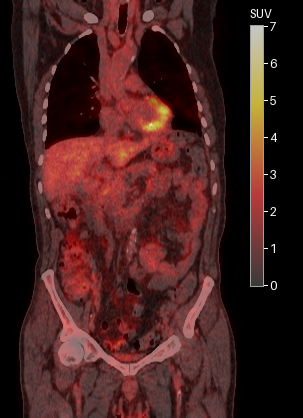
PET/CT with FDG, coronal reformat; fused image.
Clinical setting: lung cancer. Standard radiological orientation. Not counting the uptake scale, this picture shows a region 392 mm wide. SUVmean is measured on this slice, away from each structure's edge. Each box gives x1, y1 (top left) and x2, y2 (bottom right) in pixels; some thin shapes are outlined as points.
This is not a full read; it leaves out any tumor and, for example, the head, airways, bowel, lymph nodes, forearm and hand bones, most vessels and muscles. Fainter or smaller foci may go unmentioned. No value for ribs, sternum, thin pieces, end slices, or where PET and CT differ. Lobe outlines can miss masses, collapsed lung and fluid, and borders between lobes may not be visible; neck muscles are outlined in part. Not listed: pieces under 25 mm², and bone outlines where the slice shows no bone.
The plane lies in the middle of the trunk.
[{"structure": "bladder", "location": "x1=114 y1=352 x2=142 y2=361", "uptake": "SUV up to 2.8 here"}, {"structure": "liver", "location": "x1=42 y1=137 x2=157 y2=200", "uptake": "mean SUV 2.4"}, {"structure": "lower lobe of the left lung", "location": "x1=174 y1=124 x2=179 y2=128"}, {"structure": "lower lobe of the right lung", "location": "outline 74,131 91,134 67,136 61,140 53,141 49,145 45,145 45,141 49,137 63,135 64,133 73,133"}, {"structure": "middle lobe of the right lung", "location": "x1=46 y1=99 x2=98 y2=138", "uptake": "mean SUV 0.4"}, {"structure": "upper lobe of the left lung", "location": "x1=139 y1=32 x2=199 y2=134", "uptake": "mean SUV 0.4"}, {"structure": "upper lobe of the right lung", "location": "x1=48 y1=36 x2=97 y2=106 and x1=90 y1=105 x2=93 y2=110", "uptake": "mean SUV 0.4"}, {"structure": "pancreas", "location": "outline 141,161 154,161 152,166 155,169 155,173 152,175 136,175 134,173 124,191 124,201 119,209 111,213 100,200 102,187 107,182 117,182 129,167", "uptake": "mean SUV 1.9"}, {"structure": "stomach with its contents", "location": "x1=151 y1=137 x2=179 y2=162", "uptake": "mean SUV 2.0"}, {"structure": "left lobe of the thyroid", "location": "x1=128 y1=0 x2=133 y2=18"}, {"structure": "right lobe of the thyroid", "location": "x1=110 y1=0 x2=118 y2=21", "uptake": "mean SUV 1.8"}, {"structure": "heart muscle", "location": "outline 153,99 157,99 167,105 171,111 171,117 169,118 169,126 164,132 155,136 145,136 137,129 143,129 144,131 157,129 161,125 163,117 163,112 157,106 150,104", "uptake": "mean SUV 3.5"}, {"structure": "left atrium", "location": "x1=128 y1=101 x2=147 y2=128", "uptake": "mean SUV 2.0"}, {"structure": "right atrium", "location": "x1=100 y1=107 x2=124 y2=130", "uptake": "mean SUV 1.6"}, {"structure": "left ventricle", "location": "x1=139 y1=105 x2=162 y2=130", "uptake": "mean SUV 3.2"}, {"structure": "aorta", "location": "x1=109 y1=47 x2=135 y2=104 and x1=126 y1=231 x2=135 y2=258", "uptake": "mean SUV 1.8"}, {"structure": "left external iliac artery", "location": "x1=165 y1=324 x2=168 y2=329"}, {"structure": "right iliac artery", "location": "x1=90 y1=313 x2=94 y2=320"}, {"structure": "left external iliac or femoral vein", "location": "x1=161 y1=328 x2=168 y2=338"}, {"structure": "right external iliac vein", "location": "x1=89 y1=321 x2=94 y2=331"}, {"structure": "IVC", "location": "x1=104 y1=129 x2=116 y2=140"}, {"structure": "portal or splenic vein", "location": "x1=92 y1=159 x2=118 y2=181", "uptake": "mean SUV 1.8"}, {"structure": "pulmonary artery", "location": "x1=123 y1=75 x2=140 y2=91", "uptake": "mean SUV 1.9"}, {"structure": "right gluteus medius", "location": "x1=27 y1=298 x2=45 y2=340", "uptake": "mean SUV 0.8"}, {"structure": "left gluteus minimus", "location": "x1=200 y1=298 x2=213 y2=331", "uptake": "mean SUV 0.8"}, {"structure": "right gluteus minimus", "location": "x1=45 y1=291 x2=58 y2=340", "uptake": "mean SUV 0.9"}, {"structure": "left iliopsoas muscle", "location": "outline 199,291 199,299 185,315 180,335 172,335 169,331 169,324 174,313 190,302 and x1=180 y1=352 x2=199 y2=374 and x1=183 y1=343 x2=185 y2=348", "uptake": "mean SUV 0.9"}, {"structure": "right iliopsoas muscle", "location": "outline 57,289 76,306 83,309 87,307 86,331 78,329 76,322 60,301 and x1=57 y1=369 x2=73 y2=387", "uptake": "mean SUV 0.9"}, {"structure": "left pelvic bone", "location": "outline 172,336 176,337 178,341 177,350 160,361 145,363 136,369 135,374 130,374 130,364 154,351 158,345 161,345", "uptake": "mean SUV 1.2"}, {"structure": "left iliac bone", "location": "outline 207,276 213,281 211,290 208,292 194,319 191,335 186,336 183,331 186,317 200,299 203,279", "uptake": "mean SUV 1.4"}, {"structure": "right iliac bone, acetabulum and superior pubic ramus", "location": "outline 46,270 52,270 52,282 56,295 74,322 75,327 94,339 98,346 109,356 112,356 122,364 126,364 128,374 123,374 121,370 104,361 101,357 96,361 86,361 83,357 83,351 72,342 64,342 60,338 64,324 60,320 60,315 43,282 42,274", "uptake": "mean SUV 1.4"}, {"structure": "left clavicle", "location": "x1=143 y1=9 x2=152 y2=21"}, {"structure": "right clavicle", "location": "x1=84 y1=13 x2=96 y2=21", "uptake": "mean SUV 0.8"}, {"structure": "right femur", "location": "x1=58 y1=341 x2=82 y2=365", "uptake": "mean SUV 1.1"}, {"structure": "right ribs", "location": "x1=79 y1=30 x2=91 y2=38 and x1=65 y1=45 x2=69 y2=53 and x1=52 y1=66 x2=55 y2=74 and x1=45 y1=84 x2=49 y2=91 and x1=43 y1=99 x2=47 y2=108 and x1=42 y1=116 x2=45 y2=123 and x1=43 y1=131 x2=45 y2=140 and x1=38 y1=156 x2=42 y2=164 and x1=38 y1=182 x2=41 y2=192 and x1=45 y1=208 x2=49 y2=216"}, {"structure": "left ribs", "location": "x1=152 y1=26 x2=163 y2=33 and x1=174 y1=43 x2=178 y2=53 and x1=186 y1=64 x2=190 y2=74 and x1=192 y1=82 x2=196 y2=91 and x1=197 y1=101 x2=201 y2=111 and x1=200 y1=118 x2=206 y2=126 and x1=205 y1=133 x2=208 y2=143 and x1=210 y1=159 x2=213 y2=170 and x1=212 y1=184 x2=216 y2=194 and x1=212 y1=206 x2=215 y2=211"}]